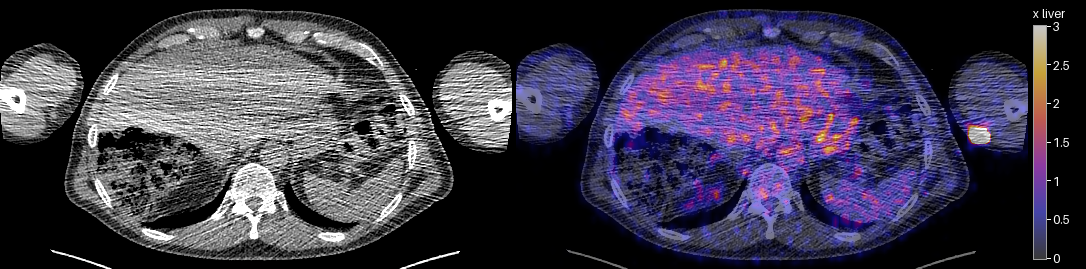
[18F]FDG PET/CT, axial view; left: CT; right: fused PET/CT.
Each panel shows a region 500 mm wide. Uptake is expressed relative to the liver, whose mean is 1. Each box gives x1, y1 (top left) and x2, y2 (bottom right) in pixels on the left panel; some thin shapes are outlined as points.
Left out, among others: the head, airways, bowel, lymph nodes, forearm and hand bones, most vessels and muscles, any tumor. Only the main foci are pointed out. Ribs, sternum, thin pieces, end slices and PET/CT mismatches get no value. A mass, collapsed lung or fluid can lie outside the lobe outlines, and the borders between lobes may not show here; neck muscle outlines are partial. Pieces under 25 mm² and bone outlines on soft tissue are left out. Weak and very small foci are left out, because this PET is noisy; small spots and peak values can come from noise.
Lower chest and upper abdomen.
| Structure | Location | Uptake |
|---|---|---|
| liver | x1=100 y1=46 x2=329 y2=169 | mean uptake on this slice 1.1 times the whole liver's mean |
| lower lobe of the left lung | outline 288,183 298,199 310,209 332,220 354,225 327,228 302,219 285,196 | - |
| lower lobe of the right lung | outline 227,180 228,188 218,205 198,222 177,228 146,225 209,203 | - |
| spleen | x1=304 y1=158 x2=401 y2=220 | about 0.8 x liver |
| stomach with its contents | x1=290 y1=104 x2=338 y2=157 | about 1.3 x liver; within 1 cm of its outline or inside it: peak above the display maximum of 3 x liver |
| aorta | x1=261 y1=143 x2=289 y2=171 | about 1.1 x liver |
| IVC | x1=233 y1=137 x2=246 y2=148 | - |
| left paraspinal muscles | x1=260 y1=218 x2=313 y2=246 | about 0.2 x liver |
| right paraspinal muscles | x1=191 y1=218 x2=248 y2=245 | about 0.2 x liver |
| left humerus | x1=487 y1=99 x2=511 y2=121 | about 0.4 x liver |
| right humerus | x1=0 y1=88 x2=26 y2=112 | about 0.2 x liver |
| vertebrae (parts of two levels) | x1=232 y1=164 x2=276 y2=212 and x1=237 y1=210 x2=260 y2=238 | about 0.8 x liver |
| right ribs | x1=104 y1=75 x2=116 y2=94 and x1=89 y1=125 x2=96 y2=146 and x1=95 y1=181 x2=111 y2=206 and x1=210 y1=192 x2=232 y2=219 and x1=143 y1=229 x2=173 y2=240 | - |
| left ribs | x1=368 y1=55 x2=382 y2=66 and x1=400 y1=95 x2=413 y2=114 and x1=408 y1=142 x2=416 y2=168 and x1=276 y1=193 x2=286 y2=209 and x1=377 y1=195 x2=400 y2=220 and x1=318 y1=233 x2=344 y2=240 | - |
There is a focus of increased uptake in or next to an arm or hand (peak above the display maximum of 3 x liver), at x1=452 y1=126 x2=474 y2=143.